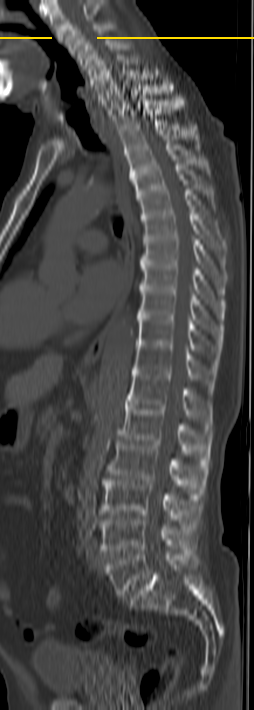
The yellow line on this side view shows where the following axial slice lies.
The line crosses the C3 vertebral body.
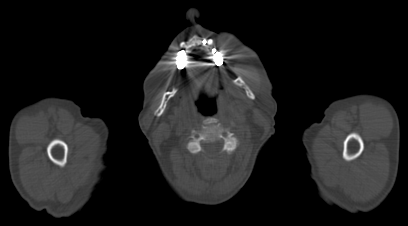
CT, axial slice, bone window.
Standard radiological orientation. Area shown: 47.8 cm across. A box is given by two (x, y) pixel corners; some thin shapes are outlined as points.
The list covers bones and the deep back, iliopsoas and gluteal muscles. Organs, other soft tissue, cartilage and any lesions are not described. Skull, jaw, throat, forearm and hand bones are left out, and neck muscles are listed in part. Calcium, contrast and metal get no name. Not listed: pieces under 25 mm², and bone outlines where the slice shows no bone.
| Structure | Location |
|---|---|
| part of C2 | (204, 118)-(216, 123) |
| C3 | (188, 125)-(238, 153) |
| part of C4 | (188, 144)-(200, 153) |
| left humerus | (343, 132)-(363, 161) |
| right humerus | (47, 139)-(67, 167) |